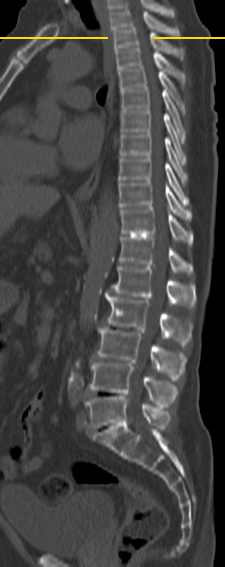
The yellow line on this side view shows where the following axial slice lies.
The line crosses the T3 vertebral body.
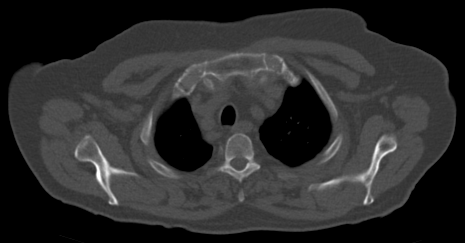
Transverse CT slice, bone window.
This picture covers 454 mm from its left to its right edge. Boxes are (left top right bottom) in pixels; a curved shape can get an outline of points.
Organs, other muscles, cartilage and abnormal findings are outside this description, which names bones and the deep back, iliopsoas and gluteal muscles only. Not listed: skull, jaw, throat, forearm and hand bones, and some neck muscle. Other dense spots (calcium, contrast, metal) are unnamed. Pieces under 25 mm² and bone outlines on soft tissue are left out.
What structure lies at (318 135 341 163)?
Left 3rd rib.
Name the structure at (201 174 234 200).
Right deep back muscles.
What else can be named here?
Right 3rd rib: (149 160 179 177)
Right clavicle: (203 78 213 88)
Part of T2: (238 191 244 200)
Right scapula: outline 86,135 93,138 114,166 136,176 127,174 111,180 110,188 116,204 109,203 107,194 97,183 95,166 89,161 78,160 74,154 75,146
Left scapula: outline 383,134 392,134 397,145 380,161 371,185 373,199 370,203 363,203 366,190 361,184 343,181 333,187 318,188 365,168
Left 2nd rib: (308 72 336 119)
Left clavicle: (259 74 266 82)
Sternum: (203 52 266 80)
T3 vertebra: (208 134 259 180)
Right 1st rib: (172 69 194 99)
Left 1st rib: (277 57 297 85)
Right 2nd rib: (140 115 151 145)
Left deep back muscles: (246 174 279 199)